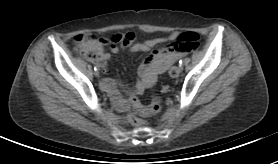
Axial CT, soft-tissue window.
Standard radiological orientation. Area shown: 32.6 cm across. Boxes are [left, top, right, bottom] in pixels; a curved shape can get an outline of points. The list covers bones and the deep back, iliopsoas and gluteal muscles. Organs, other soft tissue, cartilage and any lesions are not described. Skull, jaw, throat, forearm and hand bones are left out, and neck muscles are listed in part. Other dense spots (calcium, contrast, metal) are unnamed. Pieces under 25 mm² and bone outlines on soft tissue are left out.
The slice passes through the pelvis.
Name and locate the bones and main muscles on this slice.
| Structure | Location |
|---|---|
| left ilium | outline 219,26 223,28 219,61 201,81 190,101 181,106 184,81 206,55 |
| right ilium | outline 50,35 73,66 90,82 97,100 97,110 92,109 79,91 60,73 48,38 |
| sacrum | [112, 128, 169, 144] |
| left gluteus maximus | outline 229,88 233,89 234,96 226,108 183,134 173,134 177,127 |
| right gluteus maximus | outline 39,94 104,128 113,138 113,142 75,129 54,118 41,106 37,98 |
| left gluteus medius | outline 235,40 241,43 248,55 246,70 213,97 197,104 197,99 205,88 232,63 |
| right gluteus medius | outline 35,55 42,69 79,102 84,110 78,110 32,84 28,62 |
| left gluteus minimus | outline 226,34 234,39 230,60 218,75 202,86 204,78 220,61 222,40 |
| right gluteus minimus | outline 45,43 49,46 54,65 74,87 77,94 65,88 47,70 42,54 |
| left iliopsoas | outline 213,31 216,34 208,44 205,55 196,65 187,69 184,63 185,59 201,49 206,44 209,34 |
| right iliopsoas | outline 63,47 74,57 89,66 91,70 90,77 84,75 73,65 |